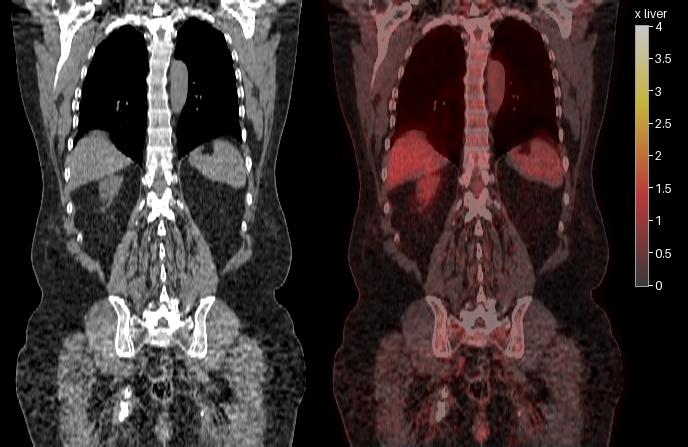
PET/CT with FDG, coronal reformat; CT on the left, PET fused with CT on the right.
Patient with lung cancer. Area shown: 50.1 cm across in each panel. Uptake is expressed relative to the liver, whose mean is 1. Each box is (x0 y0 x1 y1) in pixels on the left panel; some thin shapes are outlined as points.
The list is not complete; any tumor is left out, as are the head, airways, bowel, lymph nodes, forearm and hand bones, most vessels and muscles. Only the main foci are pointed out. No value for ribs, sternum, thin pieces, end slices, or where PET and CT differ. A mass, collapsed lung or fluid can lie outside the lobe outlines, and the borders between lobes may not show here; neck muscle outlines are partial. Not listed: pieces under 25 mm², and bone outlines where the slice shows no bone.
The plane lies in the back part of the trunk.
| Structure | Location | Uptake |
|---|---|---|
| right kidney | (100 175 122 199) | mean uptake 1.1 times the liver's |
| liver | (68 131 130 190) | here 1.1 times the whole liver's mean |
| left lower lobe | (175 47 240 158) | mean uptake 0.3 times the liver's |
| right lower lobe | (74 69 146 165) | mean uptake 0.4 times the liver's |
| left upper lobe | (177 19 231 65) | mean uptake 0.3 times the liver's |
| right upper lobe | (85 25 147 80) | mean uptake 0.3 times the liver's |
| spleen | (188 141 245 187) | mean uptake 0.8 times the liver's |
| aorta | (170 59 187 112) | mean uptake 0.7 times the liver's |
| left deep back muscles | (166 225 199 302) and (161 0 176 12) | mean uptake 0.3 times the liver's |
| right deep back muscles | (130 228 158 305) and (134 0 151 18) | mean uptake 0.4 times the liver's |
| left gluteus maximus | (214 341 265 446) | mean uptake 0.3 times the liver's |
| right gluteus maximus | (59 338 93 446) | mean uptake 0.3 times the liver's |
| left gluteus medius | (207 303 237 365) | mean uptake 0.2 times the liver's |
| right gluteus medius | (84 300 115 358) | mean uptake 0.3 times the liver's |
| left ilium | (191 297 214 355) | mean uptake 0.6 times the liver's |
| right ilium | (109 297 130 355) | mean uptake 0.6 times the liver's |
| right ischium | (119 400 127 421) | - |
| right hip bone | (125 388 129 396) | - |
| sacrum | (129 316 193 352) | mean uptake 0.6 times the liver's |
| right clavicle | (91 0 100 2) | - |
| left humerus | (244 0 264 12) | - |
| right humerus | (52 0 75 21) | mean uptake 0.4 times the liver's |
| left scapula | (221 0 254 40) | mean uptake 0.3 times the liver's |
| right scapula | outline 87,0 94,3 93,15 88,21 83,21 73,34 68,55 59,69 56,80 59,59 62,55 59,22 65,22 72,15 76,3 80,3 82,6 | mean uptake 0.4 times the liver's |
| vertebrae (parts of 17 levels) | (153 3 161 15) and (136 9 180 27) and (150 28 172 46) and (150 50 171 65) and (148 63 167 80) and (147 81 166 96) and (148 97 168 112) and (148 113 171 130) and (147 131 171 149) and (146 150 171 171) and (146 172 153 187) and (164 172 171 183) and (147 188 173 218) and (170 209 173 221) and (147 213 151 221) and (158 222 165 233) and (160 244 164 258) and (161 266 165 280) and (160 284 168 299) and (150 300 178 321) and (185 306 188 312) | mean uptake 0.8 times the liver's |
| right ribs | outline 127,16 135,16 136,24 118,24 117,27 113,27 112,30 108,30 106,33 108,25 111,25 112,22 116,22 117,19 126,19 and (144 34 149 40) and (88 47 94 58) and (81 66 85 77) and (76 88 80 99) and (73 100 77 108) and (73 116 77 127) and (68 141 72 149) and (65 169 69 180) and (139 200 144 208) and (67 203 71 212) and (78 234 80 240) | - |
| left ribs | (181 9 213 21) and (172 28 176 37) and (224 34 231 43) and (232 50 236 58) and (236 69 240 80) and (237 88 242 99) and (239 106 244 118) and (242 128 245 140) and (246 156 250 171) and (173 175 176 180) and (247 194 251 205) and (177 200 182 208) and (242 222 245 230) | - |